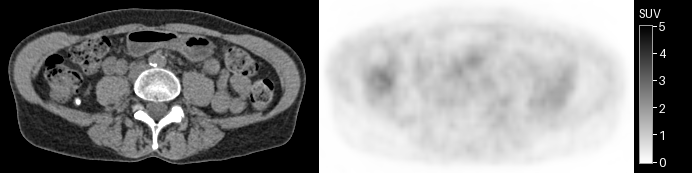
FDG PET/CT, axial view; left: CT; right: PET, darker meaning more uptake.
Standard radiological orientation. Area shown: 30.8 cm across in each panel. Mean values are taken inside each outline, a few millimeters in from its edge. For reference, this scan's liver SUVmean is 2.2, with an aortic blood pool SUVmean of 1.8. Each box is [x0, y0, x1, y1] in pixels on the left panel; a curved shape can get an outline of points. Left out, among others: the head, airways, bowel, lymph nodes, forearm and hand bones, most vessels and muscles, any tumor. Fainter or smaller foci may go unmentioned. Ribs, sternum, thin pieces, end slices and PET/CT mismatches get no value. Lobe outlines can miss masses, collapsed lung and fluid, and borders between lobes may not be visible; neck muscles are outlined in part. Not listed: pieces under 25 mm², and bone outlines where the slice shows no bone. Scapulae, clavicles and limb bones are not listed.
The slice passes through the abdomen.
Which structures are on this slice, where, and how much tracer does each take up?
| Structure | Location | Uptake |
|---|---|---|
| stomach | [149, 31, 213, 59] | SUVmean about 0.8, well below the liver |
| aorta | [150, 54, 162, 64] | - |
| left iliac artery | [161, 59, 165, 64] | - |
| left deep back muscles | [163, 120, 219, 156] | SUVmean about 0.8 |
| right deep back muscles | [90, 117, 148, 155] | SUVmean about 0.7 |
| left psoas | [183, 73, 211, 104] | SUVmean about 0.9 |
| right psoas | [97, 74, 128, 104] | SUVmean about 1.1 |
| vertebrae (parts of two levels) | [133, 69, 180, 101] and [173, 107, 183, 115] and outline 138,112 146,115 155,124 173,112 180,115 180,121 171,121 159,129 155,138 157,147 153,147 151,128 144,121 135,118 135,113 | SUVmean about 1.2 |